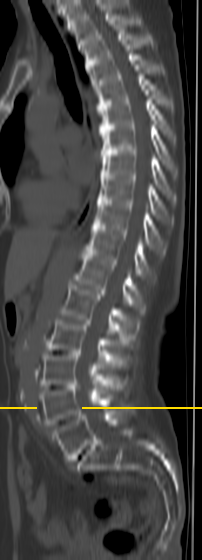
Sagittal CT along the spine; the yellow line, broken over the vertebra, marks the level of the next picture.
Level: L4.
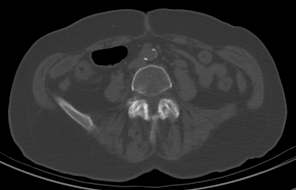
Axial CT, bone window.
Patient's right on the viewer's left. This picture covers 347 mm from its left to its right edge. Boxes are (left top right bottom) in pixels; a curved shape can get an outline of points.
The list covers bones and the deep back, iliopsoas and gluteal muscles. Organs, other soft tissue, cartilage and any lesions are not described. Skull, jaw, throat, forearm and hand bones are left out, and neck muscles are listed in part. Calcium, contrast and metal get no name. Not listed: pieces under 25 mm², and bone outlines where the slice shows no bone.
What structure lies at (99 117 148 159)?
Right deep back muscles.
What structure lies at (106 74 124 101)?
Right psoas.
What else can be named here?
Left psoas: (175 69 194 99)
Right ilium: outline 56,98 62,99 80,113 88,116 95,128 91,131 85,128 61,107
L4 vertebra: (131 64 171 94) and (152 103 173 129) and (132 102 149 119)
Part of L5: (165 99 178 116) and (128 101 138 116) and (150 131 154 141)
Left deep back muscles: (160 115 210 157)